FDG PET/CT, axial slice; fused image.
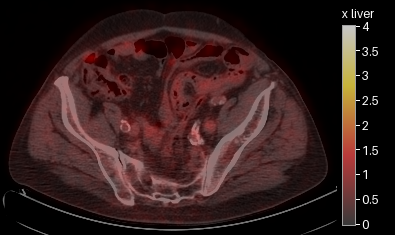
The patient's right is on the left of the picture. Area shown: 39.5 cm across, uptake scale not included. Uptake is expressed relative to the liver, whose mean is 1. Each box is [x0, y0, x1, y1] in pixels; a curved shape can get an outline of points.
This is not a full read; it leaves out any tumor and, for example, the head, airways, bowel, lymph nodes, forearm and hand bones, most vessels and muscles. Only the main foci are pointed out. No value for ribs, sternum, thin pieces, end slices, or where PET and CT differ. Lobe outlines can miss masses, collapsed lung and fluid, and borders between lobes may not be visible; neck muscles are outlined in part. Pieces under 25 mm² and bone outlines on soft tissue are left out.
Pelvic level.
| Structure | Location | Uptake |
|---|---|---|
| left iliac artery | [217, 97, 225, 103] | - |
| right iliac artery | [120, 121, 129, 132] | - |
| left iliac vein | [203, 121, 215, 133] | - |
| right iliac vein | [129, 125, 138, 135] | - |
| right deep back muscles | [141, 198, 156, 204] | - |
| left gluteus maximus | [211, 164, 285, 203] | mean uptake 0.3 times the liver's |
| right gluteus maximus | outline 56,167 69,169 97,182 110,192 113,200 107,202 60,180 51,171 | mean uptake 0.3 times the liver's |
| left gluteus medius | outline 288,104 295,107 302,121 304,136 300,152 294,157 263,163 238,172 251,154 281,128 | mean uptake 0.4 times the liver's |
| right gluteus medius | outline 40,106 44,107 52,130 69,145 91,158 100,171 100,177 66,163 38,158 32,153 29,145 32,118 | mean uptake 0.4 times the liver's |
| left gluteus minimus | outline 277,93 287,101 277,127 259,145 245,152 246,145 267,122 271,99 | mean uptake 0.3 times the liver's |
| right gluteus minimus | outline 53,94 58,98 59,115 63,123 86,150 73,144 56,130 49,111 49,100 | mean uptake 0.4 times the liver's |
| left iliopsoas | [217, 79, 267, 134] | mean uptake 0.3 times the liver's |
| right iliopsoas | [72, 89, 122, 144] | mean uptake 0.4 times the liver's |
| left ilium | outline 272,83 262,128 244,146 218,188 212,194 204,195 210,156 218,143 242,123 260,94 | mean uptake 0.4 times the liver's |
| right ilium | outline 60,77 67,78 82,129 117,152 123,176 132,194 132,205 124,204 117,198 95,153 65,126 61,94 55,85 | mean uptake 0.5 times the liver's |
| sacrum | [120, 154, 206, 203] | mean uptake 0.4 times the liver's |